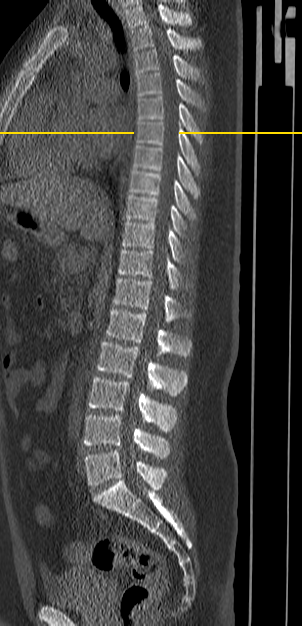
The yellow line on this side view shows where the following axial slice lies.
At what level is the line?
The line runs through the body of T6.
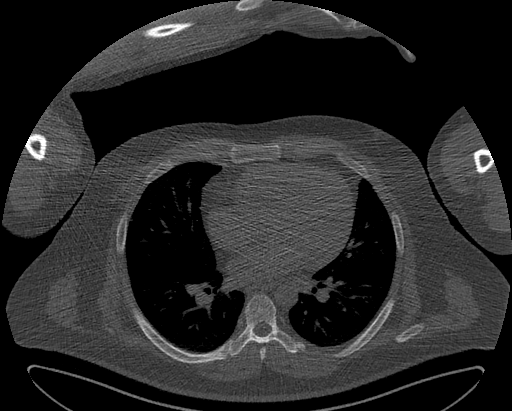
Transverse CT slice, bone window.
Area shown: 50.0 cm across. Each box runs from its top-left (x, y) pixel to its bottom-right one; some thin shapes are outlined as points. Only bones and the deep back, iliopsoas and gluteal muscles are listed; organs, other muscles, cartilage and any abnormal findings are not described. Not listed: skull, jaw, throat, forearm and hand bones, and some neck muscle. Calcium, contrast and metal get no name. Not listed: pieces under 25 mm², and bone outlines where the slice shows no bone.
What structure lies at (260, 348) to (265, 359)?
Part of T5.
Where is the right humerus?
At (25, 132) to (47, 161).
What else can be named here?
Left scapula: (396, 325) to (421, 341)
Left deep back muscles: (268, 345) to (307, 370)
Right 5th rib: (117, 215) to (126, 251)
Left humerus: (473, 147) to (493, 174)
Right 6th rib: outline (135, 311) (164, 341) (188, 354) (214, 352) (236, 337) (222, 359) (183, 362) (164, 353) (146, 336)
Right deep back muscles: (223, 345) to (259, 371)
Left 5th rib: (392, 212) to (404, 253)
T6 vertebra: outline (255, 295) (265, 295) (273, 303) (276, 327) (294, 341) (296, 351) (286, 350) (276, 339) (267, 342) (251, 339) (236, 354) (231, 354) (235, 340) (248, 327) (246, 306)
Left 6th rib: outline (391, 300) (393, 305) (376, 333) (357, 350) (345, 356) (335, 356) (353, 345) and (294, 338) to (305, 350)
Left 4th rib: (349, 161) to (367, 177)
Right 4th rib: (146, 172) to (153, 179)
Sternum: (232, 144) to (278, 161)